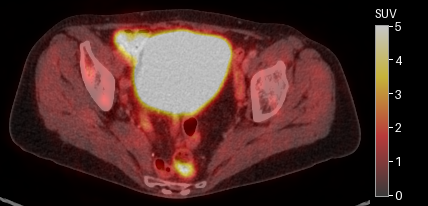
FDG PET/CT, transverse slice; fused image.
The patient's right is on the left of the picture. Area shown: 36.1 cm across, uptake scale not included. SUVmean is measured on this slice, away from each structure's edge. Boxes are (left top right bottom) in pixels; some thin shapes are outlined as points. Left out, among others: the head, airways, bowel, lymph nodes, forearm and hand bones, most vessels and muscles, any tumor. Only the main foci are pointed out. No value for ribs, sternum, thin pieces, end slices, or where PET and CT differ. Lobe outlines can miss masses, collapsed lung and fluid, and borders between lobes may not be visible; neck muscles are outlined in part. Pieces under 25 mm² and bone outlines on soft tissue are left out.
Pelvic level.
Outlined structures:
- Urinary bladder: (137 30 231 109); peak above SUV 5, the top of the scale
- Left external iliac or femoral artery: (249 50 257 57)
- Right external iliac artery: (118 45 125 50)
- Left external iliac or femoral vein: (238 56 251 77)
- Right external iliac vein: (124 51 132 64)
- Left gluteus maximus: outline 329,110 331,121 325,134 275,152 231,177 219,177 221,167 253,142 275,131 300,127; SUVmean 0.8
- Right gluteus maximus: outline 42,104 89,122 114,136 134,159 140,180 130,177 112,161 61,137 42,118; SUVmean 0.8
- Left gluteus medius: (275 64 331 127); SUVmean 1.1
- Right gluteus medius: (38 47 78 110) and (86 111 97 121); SUVmean 1.0
- Left gluteus minimus: outline 301,61 308,64 302,95 288,114 276,117 286,101; SUVmean 1.0
- Right gluteus minimus: outline 64,42 71,42 74,47 75,67 92,103 73,89 62,74 59,59; SUVmean 0.9
- Left iliopsoas: (249 39 295 70); SUVmean 0.9
- Right iliopsoas: outline 79,28 88,30 122,56 122,67 118,72 112,74 99,61 89,42 76,35; SUVmean 1.1
- Left ilium and acetabulum: (250 61 288 121); SUVmean 1.1
- Right ilium: (79 42 114 109); SUVmean 1.3
- Coccyx or lowest sacrum: (144 176 189 195) and (195 181 205 187)
Increased uptake in or close to the urinary bladder lies at (116 31 230 114); peak above SUV 5, the top of the scale.
There is increased uptake outside the named organs at (177 164 189 173) (peak above SUV 5, the top of the scale).